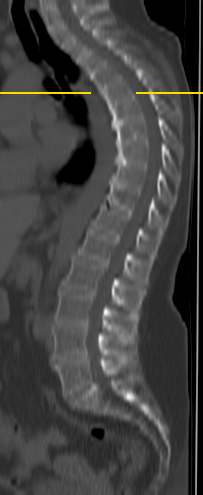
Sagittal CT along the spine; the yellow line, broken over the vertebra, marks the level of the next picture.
The line crosses the T6 vertebral body.
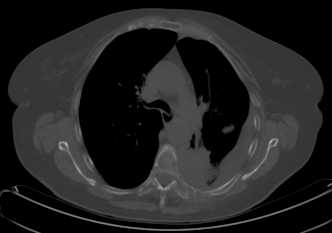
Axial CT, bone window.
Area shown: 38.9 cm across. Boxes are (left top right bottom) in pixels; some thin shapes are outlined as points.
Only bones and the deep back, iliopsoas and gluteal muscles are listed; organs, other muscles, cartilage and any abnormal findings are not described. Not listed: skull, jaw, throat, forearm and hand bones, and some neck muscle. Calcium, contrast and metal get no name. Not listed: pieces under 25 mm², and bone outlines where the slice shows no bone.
[{"structure": "T6 vertebra", "location": "(153 147 177 175) and (160 191 165 206)"}, {"structure": "part of T7", "location": "outline 154,179 163,188 174,181 187,194 187,197 182,197 173,188 161,190 154,187 148,192 138,194 144,188 151,186"}, {"structure": "left 3rd rib", "location": "(211 40 241 77)"}, {"structure": "left 4th rib", "location": "(251 95 258 106)"}, {"structure": "left 5th rib", "location": "(254 116 259 130)"}, {"structure": "left 6th rib", "location": "(248 141 256 158)"}, {"structure": "left 7th rib", "location": "outline 236,175 238,177 226,191 215,195 190,194 178,178 196,190 204,192 222,186"}, {"structure": "right 3rd rib", "location": "(92 27 128 63)"}, {"structure": "right 4th rib", "location": "(75 92 79 111)"}, {"structure": "right 5th rib", "location": "(75 126 81 143)"}, {"structure": "right 6th rib", "location": "(84 155 93 171)"}, {"structure": "right 7th rib", "location": "(106 187 133 193) and (144 173 154 184)"}, {"structure": "sternum", "location": "(158 20 182 31)"}, {"structure": "left scapula", "location": "(241 138 277 180)"}, {"structure": "right scapula", "location": "outline 60,141 66,141 68,143 70,153 81,171 87,177 93,179 96,184 91,184 78,171 70,155 65,150 60,149"}, {"structure": "left deep back muscles", "location": "(167 193 185 206)"}, {"structure": "right deep back muscles", "location": "(144 191 157 202)"}]